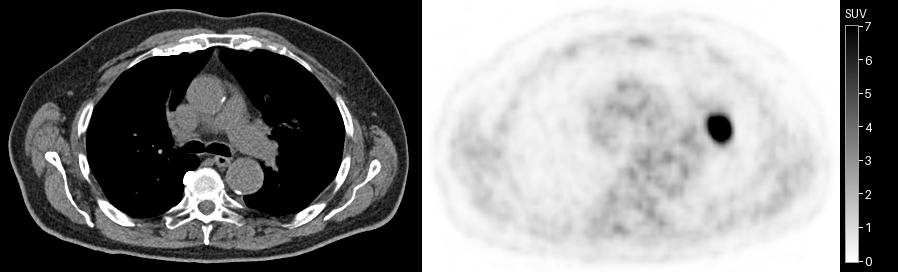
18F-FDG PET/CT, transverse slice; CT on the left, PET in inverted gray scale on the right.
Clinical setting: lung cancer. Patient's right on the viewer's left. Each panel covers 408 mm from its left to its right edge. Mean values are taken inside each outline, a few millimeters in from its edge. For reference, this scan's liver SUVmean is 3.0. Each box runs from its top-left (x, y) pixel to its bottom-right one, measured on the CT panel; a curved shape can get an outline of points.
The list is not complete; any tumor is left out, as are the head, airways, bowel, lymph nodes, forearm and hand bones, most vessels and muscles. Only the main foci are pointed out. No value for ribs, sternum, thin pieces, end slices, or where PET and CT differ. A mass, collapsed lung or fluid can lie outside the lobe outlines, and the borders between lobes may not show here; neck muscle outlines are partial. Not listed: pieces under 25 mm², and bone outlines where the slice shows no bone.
Chest.
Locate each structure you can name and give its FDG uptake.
Anatomy and uptake:
- Left lower lobe: (243, 157) to (339, 216); SUVmean about 0.8, well below the liver
- Right lower lobe: (96, 157) to (198, 216); SUVmean about 0.6, well below the liver
- Left upper lobe: (220, 49) to (344, 162); SUVmean about 0.7 away from the focus, well below the liver
- Right upper lobe: (86, 49) to (212, 182); SUVmean about 0.5, well below the liver
- Aorta: (226, 158) to (264, 194) and (186, 77) to (222, 113); SUVmean about 1.8, below the liver
- Pulmonary artery: (211, 94) to (275, 159); SUVmean about 1.7, below the liver
- Left deep back muscles: (213, 223) to (252, 242); SUVmean about 1.4
- Right deep back muscles: (163, 222) to (201, 241); SUVmean about 1.9
- Left scapula: outline (373, 160) (377, 160) (379, 163) (378, 172) (356, 190) (353, 199) (346, 206) (325, 218) (351, 198) (354, 188) (366, 179)
- Right scapula: outline (48, 152) (57, 154) (64, 171) (69, 194) (77, 208) (87, 214) (91, 225) (67, 196) (62, 174) (45, 157)
- Sternum: (202, 34) to (236, 47)
- Vertebrae (parts of two levels): (200, 169) to (222, 187) and outline (199, 171) (204, 173) (196, 177) (195, 190) (212, 191) (219, 185) (215, 178) (221, 186) (216, 194) (219, 204) (238, 214) (242, 218) (241, 225) (222, 219) (205, 222) (198, 217) (173, 228) (166, 225) (171, 218) (193, 205) (193, 192) (183, 178) (186, 172) (195, 174) and (202, 225) to (212, 244); SUVmean about 1.9
- Right ribs: (128, 48) to (162, 67) and (79, 105) to (92, 136) and (80, 155) to (88, 180) and (171, 195) to (188, 211) and (99, 201) to (133, 225)
- Left ribs: (280, 48) to (310, 71) and (337, 97) to (352, 136) and (334, 158) to (349, 191) and (224, 195) to (240, 208) and outline (319, 205) (322, 205) (321, 210) (309, 221) (290, 228) (282, 225) (292, 223) (299, 212) (311, 206)
A focus of increased uptake lies at the edge of the left upper lobe, at (284, 113) to (310, 144); peak over SUV 7, where the scale ends.